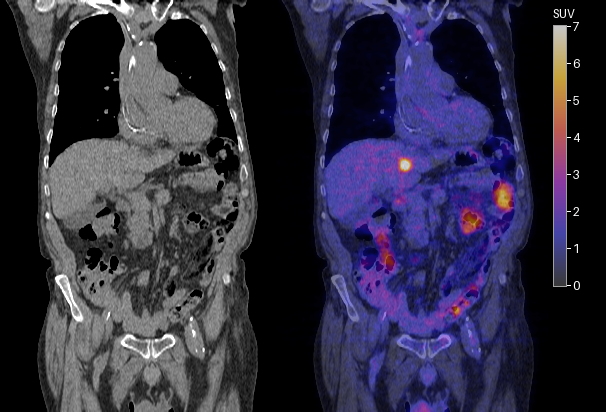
PET/CT with FDG, coronal view; CT on the left, PET fused with CT on the right.
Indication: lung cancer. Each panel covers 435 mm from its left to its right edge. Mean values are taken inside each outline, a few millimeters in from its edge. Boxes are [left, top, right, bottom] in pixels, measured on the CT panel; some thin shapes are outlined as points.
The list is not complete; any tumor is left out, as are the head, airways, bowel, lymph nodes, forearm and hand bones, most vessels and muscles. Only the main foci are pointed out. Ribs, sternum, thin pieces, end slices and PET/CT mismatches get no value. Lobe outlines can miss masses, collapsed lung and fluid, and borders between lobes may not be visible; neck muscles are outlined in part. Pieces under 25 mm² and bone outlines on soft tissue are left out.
The plane lies in the middle of the trunk.
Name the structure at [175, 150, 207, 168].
Stomach, SUVmean 0.9, below the liver.
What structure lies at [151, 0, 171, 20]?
Left clavicle, SUVmean 0.8.
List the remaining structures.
Left ventricle: [156, 103, 209, 138]; SUVmean 1.4, below the liver
Left iliopsoas: [207, 294, 223, 338]; SUVmean 0.7
Right middle lobe: [51, 94, 118, 153]; SUVmean 0.3, well below the liver
Right external iliac or femoral vein: [105, 318, 111, 336]
Liver: [50, 139, 174, 218]; SUVmean 1.7
Aorta: [131, 45, 164, 115]; SUVmean 1.2, below the liver
Pancreas: [127, 200, 148, 231] and [155, 189, 169, 205]; SUVmean 1.4, below the liver
Right iliac or femoral artery: [101, 309, 109, 321]
Right pubic bone: [121, 333, 148, 359]; SUVmean 1.3
Left ribs: [171, 11, 187, 20] and [200, 26, 206, 33] and [211, 43, 216, 53] and [218, 62, 223, 70] and [226, 88, 229, 98] and [229, 109, 235, 121] and [237, 137, 242, 151] and [240, 165, 246, 179]
Right upper lobe: [58, 15, 123, 100]; SUVmean 0.2, well below the liver
Left pubic bone: [151, 333, 174, 359]; SUVmean 1.6
Right humerus: [35, 0, 53, 12]; SUVmean 0.5
Pulmonary artery: [152, 67, 176, 93]; SUVmean 1.3, below the liver
Myocardium: outline 181,96 198,97 211,110 215,118 215,124 209,138 205,141 179,143 163,136 158,125 188,139 202,137 208,130 208,124 210,123 208,116 198,104 185,102 177,108 173,106 173,101; SUVmean 1.2, below the liver
Right gluteus minimus: [61, 318, 63, 325]
Gallbladder: [63, 202, 102, 227]; SUVmean 1.3, below the liver
Right atrium: [118, 103, 155, 143]; SUVmean 1.2, below the liver
Left ilium: [224, 275, 228, 282]
Right iliopsoas: [75, 300, 102, 360]; SUVmean 0.9
Left external iliac or femoral artery: [189, 316, 203, 353]; SUVmean 1.4, below the liver
Right ilium: outline 61,273 66,275 71,297 82,316 80,321 73,317 70,305 55,280 56,275; SUVmean 0.8
Left upper lobe: [155, 21, 236, 141]; SUVmean 0.2, well below the liver
Inferior vena cava: [130, 146, 137, 151]
Right clavicle: [104, 0, 132, 16]
Portal and splenic vein: [119, 191, 148, 203] and [101, 185, 111, 194]; SUVmean 1.3, below the liver
Right lower lobe: [95, 133, 115, 138] and [48, 154, 56, 160]
Left femoral vein: [184, 326, 195, 349]; SUVmean 1.1, below the liver
Right ribs: [94, 9, 107, 14] and [70, 22, 78, 29] and [58, 41, 64, 50] and [55, 62, 60, 70] and [54, 84, 58, 95] and [51, 105, 56, 115] and [46, 129, 52, 143] and [44, 155, 47, 168] and [45, 185, 49, 194] and [46, 212, 47, 216]
There is increased uptake outside the named organs at [219, 185, 234, 207], [187, 213, 203, 231], [109, 253, 116, 263] and [177, 307, 182, 314] (brightest of these: peak SUV 6.2 in this picture). Uptake is also increased at [123, 157, 135, 171] (peak above SUV 7, the top of the scale).